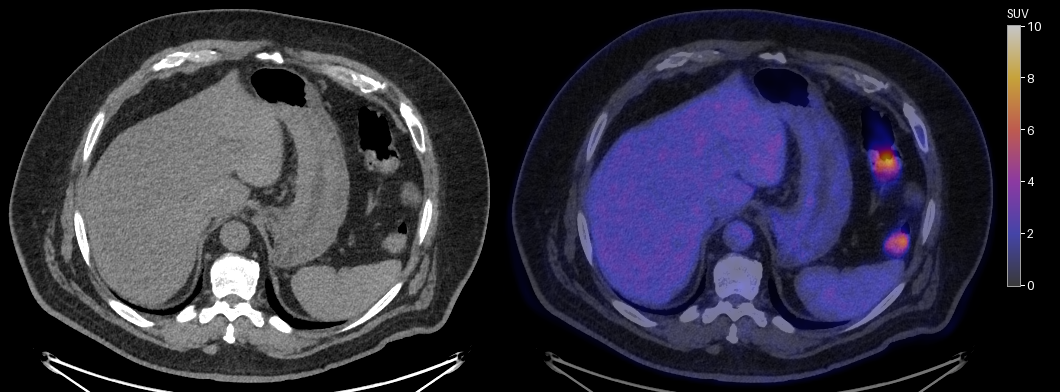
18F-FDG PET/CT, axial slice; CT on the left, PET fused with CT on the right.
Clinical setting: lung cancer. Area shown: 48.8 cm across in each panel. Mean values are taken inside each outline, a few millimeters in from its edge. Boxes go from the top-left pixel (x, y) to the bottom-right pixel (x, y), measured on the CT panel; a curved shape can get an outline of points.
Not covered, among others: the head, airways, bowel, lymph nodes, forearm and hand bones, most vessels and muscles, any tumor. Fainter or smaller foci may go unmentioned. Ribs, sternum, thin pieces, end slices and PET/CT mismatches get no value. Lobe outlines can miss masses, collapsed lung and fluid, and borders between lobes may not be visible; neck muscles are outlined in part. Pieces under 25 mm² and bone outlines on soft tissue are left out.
Lower chest and upper abdomen.
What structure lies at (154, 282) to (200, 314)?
Lower lobe of the right lung.
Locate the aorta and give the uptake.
At (220, 221) to (250, 251); mean SUV 2.0.
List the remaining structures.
Left ribs: (406, 115) to (424, 151) and (419, 202) to (430, 243) and outline (398, 285) (397, 292) (380, 310) (361, 323) (342, 330) (364, 316) and (270, 317) to (289, 331)
Spleen: (291, 259) to (401, 320); mean SUV 1.8
IVC: (209, 204) to (225, 215)
Liver: (84, 70) to (284, 306); mean SUV 2.2
Right paraspinal muscles: (164, 318) to (224, 345); mean SUV 0.5
Left paraspinal muscles: (236, 319) to (294, 352); mean SUV 0.6
Vertebrae (parts of two levels): (211, 258) to (257, 299) and (200, 302) to (262, 326) and (225, 324) to (233, 341); mean SUV 1.1
Right ribs: outline (99, 115) (102, 115) (102, 120) (90, 151) (84, 160) (86, 140) (94, 121) and (75, 214) to (88, 265) and outline (111, 302) (128, 308) (153, 324) (140, 326) (133, 323) (117, 312) and (176, 307) to (195, 321)
Lower lobe of the left lung: outline (266, 282) (270, 284) (280, 308) (292, 318) (309, 322) (331, 322) (334, 325) (324, 328) (295, 328) (289, 325) (269, 303)
Stomach with its contents: (249, 67) to (348, 268); mean SUV 1.4
Focal uptake in the lower chest or upper abdomen, left of the midline, at (372, 149) to (393, 174): SUV up to 7.9 here. Focal uptake in the lower chest or upper abdomen, left of the midline, at (384, 234) to (404, 250): SUV up to 6.6 here.